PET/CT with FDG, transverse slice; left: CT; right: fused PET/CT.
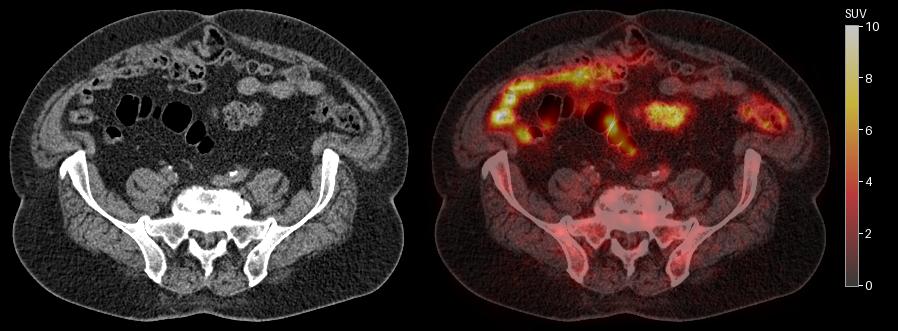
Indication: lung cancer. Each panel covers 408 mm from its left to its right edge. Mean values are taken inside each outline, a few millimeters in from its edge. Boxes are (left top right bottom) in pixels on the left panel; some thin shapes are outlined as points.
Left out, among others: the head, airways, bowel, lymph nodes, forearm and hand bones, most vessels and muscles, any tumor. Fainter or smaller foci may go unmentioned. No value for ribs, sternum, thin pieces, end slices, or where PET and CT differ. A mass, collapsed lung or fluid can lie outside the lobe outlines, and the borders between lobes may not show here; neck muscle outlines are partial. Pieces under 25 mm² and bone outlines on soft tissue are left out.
Pelvis.
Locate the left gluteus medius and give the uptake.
Outline 345,176 355,190 355,206 345,235 338,243 289,266 274,264 274,253 283,242 333,207 340,180; SUVmean 0.8.
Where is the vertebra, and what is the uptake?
At (179 187 241 210); SUVmean 1.9.
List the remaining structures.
Left iliac vein: (213 176 232 187)
Right gluteus medius: (59 187 141 264); SUVmean 0.9
Left psoas: (248 170 287 209); SUVmean 1.1
Left ilium: outline 326,148 338,156 329,201 279,240 268,254 265,275 258,283 249,286 248,276 243,270 246,259 262,241 273,219 279,227 290,227 317,203 322,192 322,157; SUVmean 2.1
Left iliacus: outline 316,164 321,167 321,192 316,203 295,218 282,221 277,214 310,184; SUVmean 0.9
Right iliac vein: (168 176 176 184)
Right deep back muscles: (168 259 201 292); SUVmean 1.0
Right gluteus maximus: (122 273 130 276)
Sacrum: outline 177,208 214,214 241,210 245,219 268,220 270,223 262,238 251,238 245,246 239,247 233,238 229,238 225,242 225,252 213,259 212,270 206,275 200,259 189,252 189,239 195,240 202,250 210,251 220,240 228,238 225,230 205,233 189,229 187,238 175,247 169,246 162,235 146,232 145,217 165,219 172,217; SUVmean 2.3
Left deep back muscles: (213 257 242 293); SUVmean 0.9
Right ilium: outline 79,150 84,150 88,186 93,198 126,224 135,224 144,217 142,227 145,233 164,254 165,269 159,283 146,273 145,256 136,240 83,198 67,170 64,175 60,173 63,162; SUVmean 2.2
Left iliac artery: (229 168 248 181)
Right iliac artery: (162 165 172 173)
Left gluteus maximus: (276 271 290 278)
Right iliopsoas: (89 168 165 219); SUVmean 1.3
There is also increased uptake at (67 62 194 143), (320 107 349 129), (355 111 364 122) and (120 120 129 130) (brightest of these: peak above SUV 10, the top of the scale), outside the named organs. Uptake is also increased at (221 102 268 130) and (181 112 213 156) (brightest of these: peak SUV 9.3 in this picture).